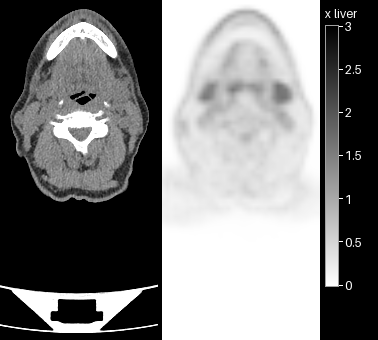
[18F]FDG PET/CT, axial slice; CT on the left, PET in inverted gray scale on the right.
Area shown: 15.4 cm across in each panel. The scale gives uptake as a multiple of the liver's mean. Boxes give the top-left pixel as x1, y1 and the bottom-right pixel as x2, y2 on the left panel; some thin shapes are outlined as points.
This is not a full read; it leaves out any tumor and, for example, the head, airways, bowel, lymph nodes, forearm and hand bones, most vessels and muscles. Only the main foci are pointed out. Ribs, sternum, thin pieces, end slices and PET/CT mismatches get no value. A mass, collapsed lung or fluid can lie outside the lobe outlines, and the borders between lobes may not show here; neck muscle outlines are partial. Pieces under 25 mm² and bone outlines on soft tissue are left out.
Level of the middle cervical spine.
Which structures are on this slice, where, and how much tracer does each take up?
| Structure | Location | Uptake |
|---|---|---|
| cervical vertebra | x1=50 y1=112 x2=108 y2=154 | mean uptake 0.6 times the liver's |
There is a focus of increased uptake at the level of the middle of the neck, left of the midline, in front of the spine (peak uptake 1.6 times the liver's mean), at x1=113 y1=84 x2=126 y2=101. A focus of increased uptake lies at the level of the middle of the neck, right of the midline, in front of the spine, at x1=40 y1=85 x2=51 y2=99; peak uptake 1.6 times the liver's mean. A focus of increased uptake lies at the level of the middle of the neck, near the midline, in front of the spine, at x1=68 y1=85 x2=75 y2=91; peak uptake 1.6 times the liver's mean.